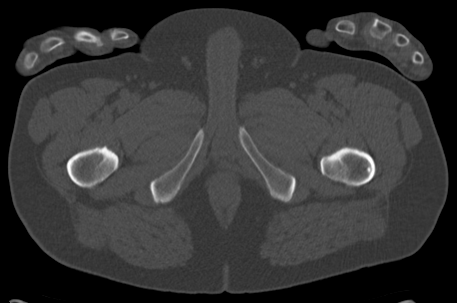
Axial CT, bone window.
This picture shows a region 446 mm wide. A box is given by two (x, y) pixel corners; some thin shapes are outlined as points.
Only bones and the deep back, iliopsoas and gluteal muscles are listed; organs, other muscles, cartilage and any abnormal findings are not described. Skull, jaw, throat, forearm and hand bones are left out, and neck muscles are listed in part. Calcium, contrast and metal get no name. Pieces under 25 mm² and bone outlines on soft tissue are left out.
Pelvic level.
Left inferior pubic (ischiopubic) ramus and ischium at outline (239, 126) (246, 129) (259, 153) (271, 165) (295, 177) (295, 188) (289, 201) (271, 196) (267, 183) (240, 145) (237, 137). Right inferior pubic (ischiopubic) ramus and ischium: outline (199, 129) (204, 134) (201, 147) (175, 196) (167, 202) (154, 201) (150, 183) (187, 154). Left femur at (320, 146)-(375, 186). Right femur: (66, 145)-(118, 188). Left gluteus maximus: (267, 202)-(383, 262). Right gluteus maximus at (73, 206)-(189, 265). Right iliopsoas: (94, 118)-(112, 141).